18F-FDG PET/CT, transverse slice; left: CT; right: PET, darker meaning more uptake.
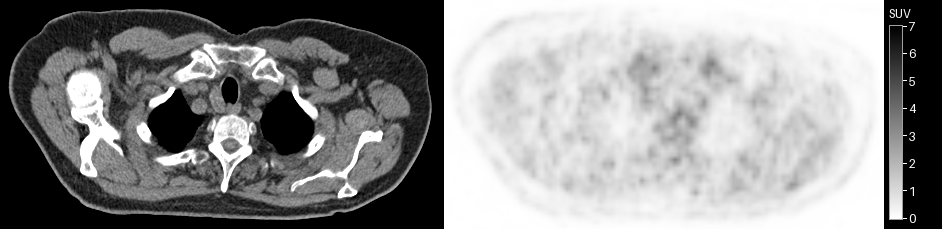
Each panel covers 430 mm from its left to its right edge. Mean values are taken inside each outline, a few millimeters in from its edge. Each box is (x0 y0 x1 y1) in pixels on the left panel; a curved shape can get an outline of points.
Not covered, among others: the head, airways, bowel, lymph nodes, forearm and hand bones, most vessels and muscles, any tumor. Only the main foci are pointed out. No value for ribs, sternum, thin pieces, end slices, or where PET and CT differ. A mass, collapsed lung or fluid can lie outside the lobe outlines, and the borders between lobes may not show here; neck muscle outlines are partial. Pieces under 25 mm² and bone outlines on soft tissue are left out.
Level of the thoracic inlet.
Left upper lobe, (262 93 312 152), SUVmean about 0.6. Right upper lobe, (150 93 199 150), SUVmean about 0.5. The right thyroid lobe is at (210 84 220 103). Left deep back muscles (234 160 266 189): SUVmean about 1.3. Right deep back muscles (190 157 221 184): SUVmean about 1.2. Left clavicle (251 57 284 81): SUVmean about 2.6. Right clavicle (173 49 218 80): SUVmean about 2.5. Right humerus (66 70 102 108): SUVmean about 0.7. Left scapula outline 366,130 380,131 381,138 365,143 358,153 347,176 348,183 356,191 354,194 339,197 345,180 325,176 308,180 291,191 294,182 313,176 322,168 335,172 345,167 360,135: SUVmean about 1.3. Right scapula (71 104 119 176): SUVmean about 1.1. The sternum is at (203 44 265 66). The vertebrae (parts of two levels) are at (210 116 250 192) and (193 151 207 162) and (260 160 266 165), SUVmean about 2.1. Right ribs at (150 88 173 107) and (137 123 150 142) and (157 150 194 164). Left ribs at (293 88 316 118) and (305 136 323 155).